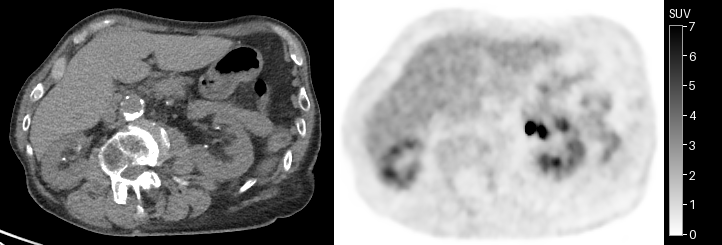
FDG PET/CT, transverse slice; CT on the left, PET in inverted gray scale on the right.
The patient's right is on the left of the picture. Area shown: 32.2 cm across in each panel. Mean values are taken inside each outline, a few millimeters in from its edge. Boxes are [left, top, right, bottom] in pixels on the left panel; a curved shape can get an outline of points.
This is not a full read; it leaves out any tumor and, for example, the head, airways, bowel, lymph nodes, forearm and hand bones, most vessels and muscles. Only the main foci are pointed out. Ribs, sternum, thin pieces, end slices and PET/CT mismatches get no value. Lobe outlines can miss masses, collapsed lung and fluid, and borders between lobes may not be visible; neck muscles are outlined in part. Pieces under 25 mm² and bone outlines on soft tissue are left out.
Abdomen.
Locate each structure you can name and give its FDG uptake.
Anatomy and uptake:
Left kidney: [197, 115, 253, 179]; mean SUV 3.7
Right kidney: [42, 134, 85, 188]; mean SUV 3.9
Liver: outline 119,27 148,34 225,38 231,41 231,46 213,62 185,71 163,70 155,62 154,55 149,53 142,60 150,66 147,76 134,82 115,79 110,103 97,122 88,128 63,134 41,157 37,157 29,135 38,104 65,76 69,61 82,47 97,35; mean SUV 2.5
Pancreas: [151, 75, 190, 96]; mean SUV 2.0
Spleen: [260, 160, 273, 171]
Stomach with its contents: [205, 44, 262, 88]; mean SUV 1.3
Aorta: [120, 94, 144, 119]; mean SUV 2.1
IVC: [102, 104, 116, 122]
Left paraspinal muscles: [147, 184, 207, 220]; mean SUV 0.8
Right paraspinal muscles: [70, 196, 136, 226]; mean SUV 0.9
Left psoas muscle: [169, 130, 192, 172]; mean SUV 0.8
Right psoas muscle: [85, 152, 105, 188]; mean SUV 0.9
Vertebrae (parts of three levels): [99, 127, 158, 202] and [161, 130, 168, 145] and [121, 187, 126, 202]; mean SUV 1.6
Right ribs: [31, 89, 41, 100] and [23, 116, 29, 130] and [27, 146, 31, 155]
Left ribs: [299, 97, 309, 109] and [297, 121, 305, 134] and [284, 153, 291, 169] and [241, 180, 254, 191]
Increased uptake in or close to the left kidney lies at [191, 120, 215, 139], [206, 155, 227, 169] and [222, 119, 234, 131]; highest among them: peak above the display maximum of SUV 7. Increased uptake in or close to the right kidney lies at [49, 165, 66, 182], [53, 146, 66, 156] and [70, 141, 79, 147]; highest among them: SUV up to 5.8 here.